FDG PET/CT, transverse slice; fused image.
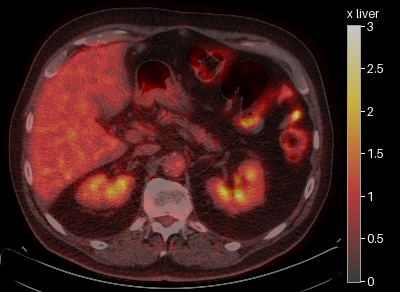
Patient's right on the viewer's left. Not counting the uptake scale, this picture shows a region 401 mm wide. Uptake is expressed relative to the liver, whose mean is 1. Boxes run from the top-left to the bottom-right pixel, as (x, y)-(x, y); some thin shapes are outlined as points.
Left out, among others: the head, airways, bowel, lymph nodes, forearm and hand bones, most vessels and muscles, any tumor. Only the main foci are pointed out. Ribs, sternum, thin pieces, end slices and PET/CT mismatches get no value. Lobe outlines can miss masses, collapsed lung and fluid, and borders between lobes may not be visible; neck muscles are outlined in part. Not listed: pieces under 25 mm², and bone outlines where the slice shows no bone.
Abdominal level.
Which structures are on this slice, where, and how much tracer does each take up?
Structures:
Left adrenal gland: (199, 155)-(210, 159)
Left kidney: (205, 159)-(263, 213); mean uptake 1.2 times the liver's
Right kidney: (76, 174)-(134, 208); mean uptake 1.3 times the liver's
Liver: (30, 44)-(130, 205) and (138, 44)-(144, 50); here 1.0 times the whole liver's mean
Pancreas: outline (161, 110) (166, 115) (179, 115) (202, 128) (205, 133) (210, 133) (213, 143) (219, 145) (220, 150) (205, 149) (178, 123) (159, 122) (158, 114); mean uptake 0.6 times the liver's
Stomach: (134, 59)-(190, 111); mean uptake 0.6 times the liver's
Aorta: (162, 152)-(185, 176); mean uptake 0.8 times the liver's
Inferior vena cava: (135, 144)-(158, 154)
Portal and splenic vein: (126, 129)-(142, 141) and (179, 129)-(190, 140)
Left deep back muscles: (170, 235)-(227, 265); mean uptake 0.3 times the liver's
Right deep back muscles: (103, 234)-(160, 262); mean uptake 0.3 times the liver's
Vertebrae (parts of two levels): (147, 181)-(183, 190) and (144, 196)-(189, 239) and (141, 227)-(149, 237)
Right ribs: (26, 113)-(32, 130) and (25, 161)-(31, 183) and (45, 214)-(64, 233) and (130, 216)-(145, 230) and (90, 241)-(106, 248)
Left ribs: (314, 131)-(318, 147) and (305, 178)-(314, 197) and (190, 221)-(207, 231) and (265, 223)-(285, 238) and (225, 243)-(240, 250)
Increased uptake in or close to the left kidney lies at (221, 188)-(226, 195) and (235, 190)-(241, 198); brightest of these: peak uptake 2.7 times the liver's mean.
There is also increased uptake at (293, 112)-(299, 117) (peak uptake 2.7 times the liver's mean), outside the named organs.